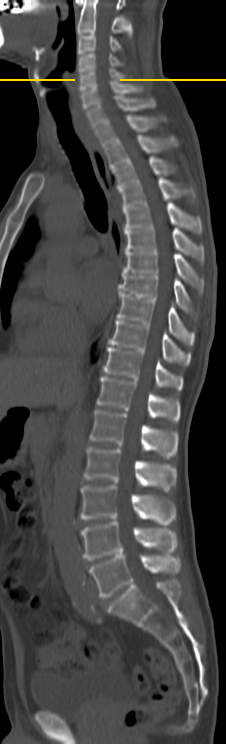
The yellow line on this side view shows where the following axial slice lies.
Level: C5.
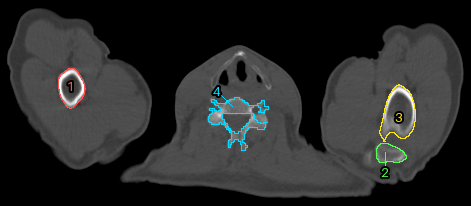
Transverse CT slice, bone window.
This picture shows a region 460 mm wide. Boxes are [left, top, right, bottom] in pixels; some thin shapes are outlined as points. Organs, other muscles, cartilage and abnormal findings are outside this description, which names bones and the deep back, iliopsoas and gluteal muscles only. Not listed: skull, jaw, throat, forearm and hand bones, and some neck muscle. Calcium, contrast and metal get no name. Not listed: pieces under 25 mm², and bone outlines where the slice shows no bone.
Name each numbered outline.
1: right humerus
2: left scapula
3: left humerus
4: C5
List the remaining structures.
Part of C6: [255, 113, 267, 122]
Left clavicle: [365, 153, 370, 162]